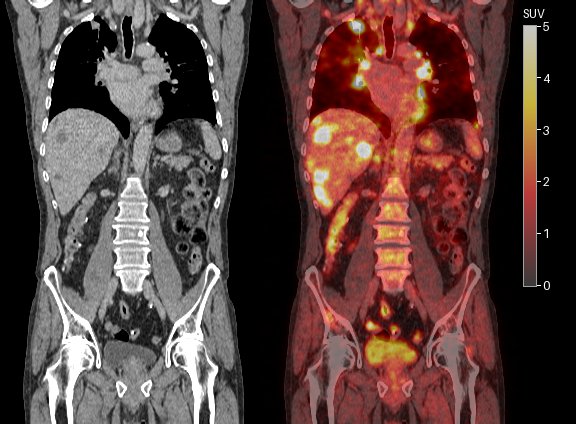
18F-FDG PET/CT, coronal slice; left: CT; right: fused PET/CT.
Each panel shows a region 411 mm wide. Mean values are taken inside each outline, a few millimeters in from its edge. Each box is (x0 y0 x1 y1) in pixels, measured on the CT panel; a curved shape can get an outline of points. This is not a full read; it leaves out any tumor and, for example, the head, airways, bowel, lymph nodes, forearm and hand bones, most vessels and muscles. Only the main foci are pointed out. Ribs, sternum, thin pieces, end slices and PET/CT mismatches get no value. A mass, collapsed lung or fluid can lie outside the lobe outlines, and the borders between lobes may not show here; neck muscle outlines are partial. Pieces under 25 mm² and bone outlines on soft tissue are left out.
The plane lies in the middle of the trunk.
Anatomy and uptake:
Left adrenal: (153 158 161 166)
Right adrenal: (107 154 119 173)
Bladder: (104 341 155 365); SUV up to 4.3 here
Liver: (46 109 118 215); mean SUV 2.1
Lower lobe of the left lung: (167 94 214 123) and (156 124 162 132); mean SUV 0.6, well below the liver
Lower lobe of the right lung: outline 55,75 65,75 71,79 77,79 84,84 85,89 90,94 108,92 109,102 127,120 127,136 125,138 121,134 118,120 107,112 95,112 88,108 66,108 61,112 55,113 49,119 51,92; mean SUV 1.0, below the liver
Middle lobe of the right lung: (64 73 89 87)
Upper lobe of the left lung: (148 15 210 100); mean SUV 0.9, below the liver
Upper lobe of the right lung: (55 23 95 74) and (101 26 115 52); mean SUV 1.2, below the liver
Pancreas: (166 156 192 170); mean SUV 2.4, similar to the liver
Spleen: (195 120 220 160); mean SUV 1.9, similar to the liver
Stomach with its contents: (156 133 181 153); mean SUV 2.0, similar to the liver
Left lobe of the thyroid: (133 0 143 27)
Right lobe of the thyroid: (113 0 121 12)
Left atrium: (111 79 153 115); mean SUV 1.7, below the liver
Aorta: (133 124 153 173) and (136 45 155 55); mean SUV 1.8, similar to the liver
Left iliac vein: outline 144,280 150,281 163,306 164,318 161,318 150,296 145,294 143,290; mean SUV 1.2, below the liver
Right iliac vein: outline 112,276 115,276 117,280 116,286 106,302 105,312 100,318 98,311 107,290 107,283; mean SUV 1.2, below the liver
Portal or splenic vein: (161 156 171 160)
Pulmonary artery: (98 60 136 80) and (142 58 161 72); mean SUV 1.4, below the liver
Left gluteus medius: (213 281 230 352); mean SUV 1.0
Right gluteus medius: (31 285 49 361); mean SUV 0.9
Left gluteus minimus: (201 296 216 355); mean SUV 1.0
Right gluteus minimus: (46 295 62 357); mean SUV 1.0
Left iliopsoas muscle: outline 150,204 153,204 155,208 163,241 176,270 180,285 180,295 185,295 186,291 193,286 201,274 204,276 200,294 191,307 177,318 170,316 154,282 149,235 151,226; mean SUV 0.8
Right iliopsoas muscle: outline 110,204 113,206 114,213 110,220 112,262 108,280 91,318 84,318 64,299 60,278 66,287 75,291 78,295 84,294 86,268 90,255 95,249 102,221; mean SUV 0.8
Left iliac bone and acetabulum: outline 209,263 218,268 219,277 210,289 202,311 199,325 202,334 201,342 187,340 179,344 177,348 170,351 170,365 167,367 165,365 166,343 176,321 195,305 195,302 202,294; mean SUV 0.9
Left pubis: (140 379 150 395); mean SUV 1.2
Right iliac bone and acetabulum: outline 48,266 53,266 55,270 56,284 62,299 91,328 100,360 99,367 96,367 95,358 87,352 86,348 82,346 64,346 62,342 63,323 59,308 49,287 43,280 45,275 43,272; mean SUV 1.0
Right pubis: (116 381 125 397); mean SUV 1.1
Left clavicle: (170 0 177 3)
Right clavicle: (83 0 90 3)
Left femur: (173 340 216 423); mean SUV 0.4
Right femur: (45 341 92 423); mean SUV 0.4
Left humerus: (211 0 229 5)
Right humerus: (29 0 51 7); mean SUV 0.3
Vertebrae (parts of five levels): (121 178 145 196) and (115 201 149 220) and (112 225 147 243) and (114 248 149 267) and (117 270 147 292); mean SUV 2.5
Right ribs: (81 13 92 22) and (63 26 72 35) and (54 43 59 53) and (50 60 55 70) and (48 79 52 87) and (46 98 50 108) and (42 118 47 130) and (40 144 44 155) and (43 171 47 179) and (52 201 56 207)
Left ribs: (167 13 178 20) and (186 24 197 31) and (201 39 205 48) and (206 54 212 65) and (209 73 213 82) and (213 90 218 100) and (217 113 220 127) and (222 139 227 151) and (221 169 226 177) and (215 197 218 207)
On PET there is increased uptake at (111 358 114 361) and (128 347 131 350), in or next to the bladder (brightest of these: SUV up to 4.3 here).
A focus of increased uptake lies in the chest, left of the midline, next to the upper lobe of the left lung and the pulmonary artery, at (156 60 171 78); peak above the display maximum of SUV 5. A focus of increased uptake lies in the right lung field, in or next to the upper lobe of the right lung, at (87 19 103 35); peak above the display maximum of SUV 5. Focal uptake in the chest, right of the midline, next to the pulmonary artery, at (93 47 108 68): peak above the display maximum of SUV 5. Focal uptake in the right lung field, in or next to the middle lobe of the right lung, at (89 75 105 89): peak above the display maximum of SUV 5. A focus of increased uptake lies in the chest, left of the midline, next to the upper lobe of the left lung, at (155 83 164 104); peak above the display maximum of SUV 5. A focus of increased uptake lies in the chest, left of the midline, next to the aorta and the upper lobe of the left lung, at (154 51 160 57); peak above the display maximum of SUV 5.
There is also increased uptake at (68 238 72 245) and (107 323 111 327) (brightest of these: peak above the display maximum of SUV 5), outside the named organs. Uptake is also increased at (53 126 73 142), (95 143 109 158), (52 186 68 203) and (53 171 66 183) (brightest of these: peak above the display maximum of SUV 5).